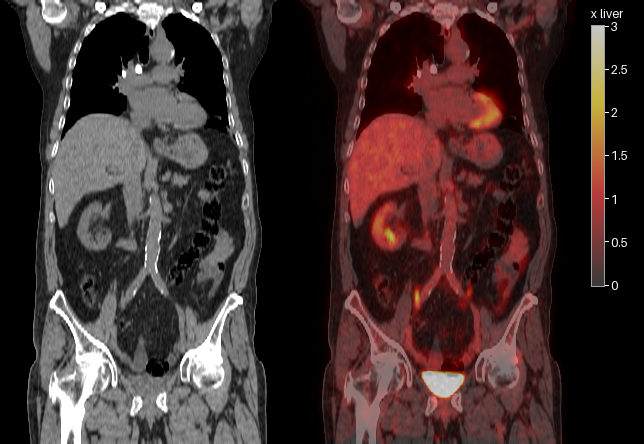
FDG PET/CT, coronal view; left: CT; right: fused PET/CT.
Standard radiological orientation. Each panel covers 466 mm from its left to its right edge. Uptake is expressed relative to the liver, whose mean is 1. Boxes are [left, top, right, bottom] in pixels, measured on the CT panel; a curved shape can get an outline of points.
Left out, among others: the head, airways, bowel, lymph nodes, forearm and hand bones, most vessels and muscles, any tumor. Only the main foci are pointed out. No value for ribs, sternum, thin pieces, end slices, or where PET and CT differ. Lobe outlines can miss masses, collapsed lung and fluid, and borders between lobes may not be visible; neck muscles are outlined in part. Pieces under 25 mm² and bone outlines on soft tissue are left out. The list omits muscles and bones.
The plane lies in the middle of the trunk.
The urinary bladder is at [128, 375, 146, 384] and [159, 375, 168, 384], peak above 3 times the liver's mean, the top of the scale. Right kidney, [77, 203, 110, 249], mean uptake 1.2 times the liver's. Liver, [54, 113, 145, 227], here 1.0 times the whole liver's mean. Left lower lobe: [207, 119, 225, 130]. Right lower lobe [62, 97, 126, 133]: mean uptake 0.3 times the liver's. The right middle lobe is at [71, 75, 121, 99], mean uptake 0.3 times the liver's. Left upper lobe [163, 16, 227, 121]: mean uptake 0.2 times the liver's. Right upper lobe [73, 13, 144, 77]: mean uptake 0.2 times the liver's. Pancreas [171, 175, 190, 187]: mean uptake 0.6 times the liver's. Stomach, [158, 134, 207, 168], mean uptake 0.6 times the liver's. The myocardium is at [170, 94, 206, 130], mean uptake 1.3 times the liver's. Left atrium [130, 88, 176, 121]: mean uptake 0.7 times the liver's. Right atrium: [133, 113, 140, 118]. Left ventricle [171, 103, 196, 124]: mean uptake 1.0 times the liver's. The aorta is at [144, 191, 162, 268] and [152, 41, 173, 58] and [147, 181, 151, 187], mean uptake 0.7 times the liver's. The left iliac artery is at [150, 269, 167, 296] and [177, 306, 185, 343]. The right iliac artery is at outline 141,269 149,269 149,271 140,281 134,296 128,299 124,309 121,309 122,300 125,299 128,288 and [111, 325, 116, 337], mean uptake 0.8 times the liver's. Left external iliac vein at [179, 341, 184, 352]. Right external iliac vein at [110, 338, 116, 349]. Inferior vena cava [122, 166, 140, 237] and [130, 116, 148, 143]: mean uptake 0.7 times the liver's. Portal and splenic vein at [162, 175, 168, 180]. Pulmonary artery [123, 66, 171, 87]: mean uptake 0.7 times the liver's.
Increased uptake in or close to the urinary bladder lies at [127, 372, 168, 396]; peak above 3 times the liver's mean, the top of the scale. Increased uptake in or close to the right kidney lies at [92, 231, 97, 240]; peak uptake 2.7 times the liver's mean.